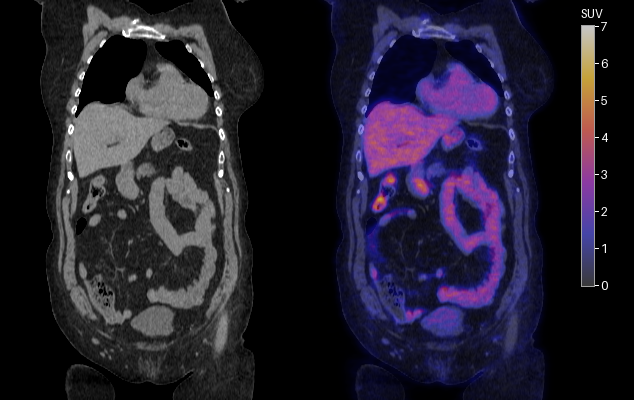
[18F]FDG PET/CT, coronal view; CT on the left, PET fused with CT on the right.
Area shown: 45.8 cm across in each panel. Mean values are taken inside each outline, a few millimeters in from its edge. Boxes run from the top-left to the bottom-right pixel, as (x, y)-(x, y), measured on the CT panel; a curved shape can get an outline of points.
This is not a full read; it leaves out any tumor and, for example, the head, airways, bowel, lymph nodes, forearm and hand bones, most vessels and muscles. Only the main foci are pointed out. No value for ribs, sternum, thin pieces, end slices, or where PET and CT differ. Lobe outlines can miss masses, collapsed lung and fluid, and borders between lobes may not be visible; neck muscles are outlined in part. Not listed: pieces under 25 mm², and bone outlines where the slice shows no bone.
The plane lies in the front part of the trunk.
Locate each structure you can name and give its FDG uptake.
[{"structure": "urinary bladder", "location": "(132, 312)-(171, 336)", "uptake": "peak SUV 2.4 in this picture"}, {"structure": "liver", "location": "(73, 104)-(168, 176)", "uptake": "SUVmean about 3.1"}, {"structure": "right lower lobe", "location": "(76, 107)-(78, 115)"}, {"structure": "right middle lobe", "location": "(79, 75)-(130, 108)", "uptake": "SUVmean about 0.6, well below the liver"}, {"structure": "left upper lobe", "location": "outline (172, 40) (177, 40) (186, 52) (198, 61) (203, 73) (209, 79) (209, 87) (212, 89) (212, 94) (208, 94) (203, 87) (182, 71) (173, 60) (167, 59) (159, 52) (156, 44) (168, 44)", "uptake": "SUVmean about 0.4, well below the liver"}, {"structure": "right upper lobe", "location": "(84, 35)-(144, 76)", "uptake": "SUVmean about 0.4, well below the liver"}, {"structure": "pancreas", "location": "(136, 163)-(154, 176)"}, {"structure": "stomach", "location": "(151, 128)-(174, 150) and (120, 165)-(138, 195)", "uptake": "SUVmean about 2.7; in or next to it: peak SUV 4.8 in this picture"}, {"structure": "myocardium", "location": "(172, 82)-(208, 118)", "uptake": "SUVmean about 2.1, below the liver"}, {"structure": "right atrium", "location": "(124, 75)-(143, 103)", "uptake": "SUVmean about 1.9, below the liver"}, {"structure": "left ventricle", "location": "(181, 88)-(202, 115)", "uptake": "SUVmean about 2.5, below the liver"}, {"structure": "right ventricle", "location": "(139, 65)-(183, 118)", "uptake": "SUVmean about 2.3, below the liver"}, {"structure": "portal and splenic vein", "location": "(110, 139)-(118, 143)"}, {"structure": "sternum", "location": "(128, 21)-(163, 38)"}, {"structure": "right ribs", "location": "(100, 40)-(104, 46) and (87, 56)-(91, 64) and (79, 72)-(83, 80) and (75, 89)-(79, 95) and (71, 105)-(75, 113) and (68, 125)-(72, 134) and (66, 151)-(70, 160) and (68, 172)-(72, 180)"}, {"structure": "left ribs", "location": "(185, 46)-(190, 52) and (198, 60)-(202, 67) and (208, 74)-(212, 81) and (214, 91)-(218, 99) and (216, 107)-(220, 115) and (219, 130)-(223, 139) and (219, 153)-(223, 162) and (219, 170)-(222, 174)"}]
Further areas of uptake in the abdomen or pelvis: (87, 196)-(92, 201); peak SUV 5.7 in this picture.